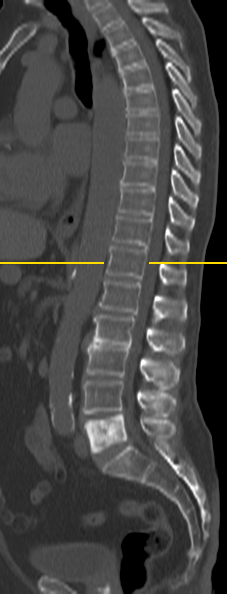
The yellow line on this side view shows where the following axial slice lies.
The line crosses the T12 vertebral body.
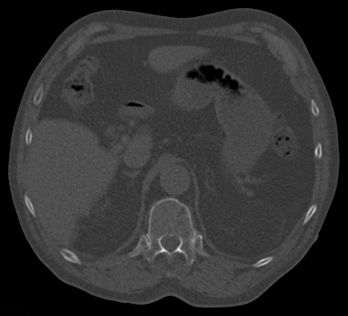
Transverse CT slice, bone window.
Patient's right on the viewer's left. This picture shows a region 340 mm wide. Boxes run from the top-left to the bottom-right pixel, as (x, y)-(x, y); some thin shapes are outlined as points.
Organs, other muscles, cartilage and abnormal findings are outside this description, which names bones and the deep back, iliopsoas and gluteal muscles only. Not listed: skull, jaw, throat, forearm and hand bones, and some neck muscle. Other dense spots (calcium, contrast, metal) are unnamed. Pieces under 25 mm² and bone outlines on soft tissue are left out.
| Structure | Location |
|---|---|
| T12 | (145, 199)-(194, 264) |
| left rib 8 | (311, 100)-(318, 116) |
| left rib 9 | (315, 143)-(321, 158) |
| left rib 10 | (303, 204)-(316, 224) |
| left rib 11 | (252, 257)-(272, 267) |
| left rib 12 | (195, 235)-(207, 255) |
| right rib 8 | (34, 87)-(42, 104) |
| right rib 9 | (26, 129)-(31, 144) |
| right rib 10 | (24, 195)-(34, 216) |
| right rib 11 | (61, 249)-(80, 263) |
| right rib 12 | (130, 236)-(146, 255) |
| left paraspinal muscles | (178, 262)-(248, 292) |
| right paraspinal muscles | (89, 260)-(164, 289) |